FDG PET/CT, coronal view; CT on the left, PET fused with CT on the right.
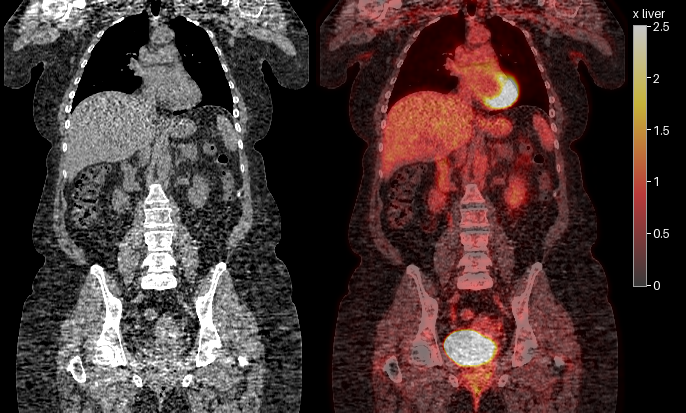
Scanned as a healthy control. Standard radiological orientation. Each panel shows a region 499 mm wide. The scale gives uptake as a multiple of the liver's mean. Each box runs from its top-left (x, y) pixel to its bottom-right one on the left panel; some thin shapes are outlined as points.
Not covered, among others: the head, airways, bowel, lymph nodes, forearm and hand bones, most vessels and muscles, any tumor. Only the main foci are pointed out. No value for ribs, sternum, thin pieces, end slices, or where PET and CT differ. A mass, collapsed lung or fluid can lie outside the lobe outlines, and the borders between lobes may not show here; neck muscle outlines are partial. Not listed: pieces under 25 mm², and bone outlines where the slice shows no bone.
The plane lies in the middle of the trunk.
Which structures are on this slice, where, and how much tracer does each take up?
Left adrenal gland at (175, 154) to (182, 166). The left kidney is at (188, 177) to (207, 207), mean uptake 1.1 times the liver's. Right kidney: (112, 190) to (128, 213). The liver is at (65, 92) to (155, 181), mean uptake on this slice 1.0 times the whole liver's mean. The left lower lobe is at (197, 94) to (232, 113) and (175, 113) to (182, 115), mean uptake 0.2 times the liver's. Right lower lobe outline (84, 70) (92, 70) (95, 73) (101, 73) (116, 81) (126, 83) (140, 81) (139, 87) (130, 94) (108, 90) (95, 93) (92, 96) (84, 97) (72, 110) (73, 100): mean uptake 0.3 times the liver's. Right middle lobe (85, 63) to (139, 82): mean uptake 0.3 times the liver's. The left upper lobe is at (170, 18) to (229, 97), mean uptake 0.3 times the liver's. Right upper lobe (89, 15) to (148, 63): mean uptake 0.3 times the liver's. Pancreas, (180, 145) to (196, 160), mean uptake 0.5 times the liver's. Spleen, (217, 116) to (237, 151), mean uptake 0.7 times the liver's. The stomach is at (163, 120) to (195, 140), mean uptake 0.9 times the liver's. Myocardium, outline (188, 81) (194, 82) (201, 92) (198, 102) (185, 109) (171, 109) (168, 104) (169, 101) (178, 104) (185, 103) (190, 99) (192, 92) (190, 86) (185, 84), above 2.5 times the liver's mean, the top of the scale. Left atrium (145, 66) to (184, 99): mean uptake 1.0 times the liver's. Right atrium: (143, 89) to (151, 97). The left ventricle is at (171, 85) to (191, 103), mean uptake 2.2 times the liver's. Aorta (156, 145) to (169, 181) and (152, 31) to (172, 44): mean uptake 0.8 times the liver's. The inferior vena cava is at (138, 94) to (154, 113) and (140, 142) to (150, 167), mean uptake 0.9 times the liver's. Portal and splenic vein: (178, 145) to (183, 148). Pulmonary artery, (141, 45) to (176, 63), mean uptake 0.9 times the liver's. Left gluteus maximus, (242, 312) to (260, 411), mean uptake 0.3 times the liver's. Right gluteus maximus: (63, 324) to (69, 353) and (68, 401) to (76, 412) and (63, 384) to (68, 391). The left gluteus medius is at (214, 272) to (248, 352), mean uptake 0.3 times the liver's. Right gluteus medius, (66, 274) to (99, 353), mean uptake 0.3 times the liver's. Left gluteus minimus at (218, 325) to (229, 343). The right gluteus minimus is at outline (101, 312) (104, 313) (104, 320) (99, 336) (91, 348) (86, 350) (88, 341) (96, 330). Left psoas, (171, 205) to (196, 274), mean uptake 0.3 times the liver's. The left iliacus is at (200, 277) to (207, 290). Right psoas, (119, 204) to (142, 276), mean uptake 0.3 times the liver's. The right iliacus is at (108, 277) to (117, 292). Left ilium and acetabulum (195, 261) to (225, 367): mean uptake 0.4 times the liver's. The left inferior pubic (ischiopubic) ramus and ischium are at (182, 373) to (191, 386). Right ilium and acetabulum, (91, 264) to (125, 365), mean uptake 0.5 times the liver's. The right inferior pubic (ischiopubic) ramus is at (132, 375) to (140, 386). Sacrum, (140, 272) to (176, 289), mean uptake 0.5 times the liver's. Left femur: (238, 356) to (246, 367). The right femur is at (68, 356) to (85, 383) and (94, 346) to (112, 364), mean uptake 0.2 times the liver's. Left humerus (237, 0) to (265, 18): mean uptake 0.4 times the liver's. Right humerus, (42, 0) to (65, 18), mean uptake 0.4 times the liver's. Left scapula: (222, 0) to (228, 5). The right scapula is at (59, 0) to (84, 21), mean uptake 0.5 times the liver's. The vertebrae (parts of four levels) are at (144, 185) to (168, 203) and (143, 208) to (172, 226) and (144, 230) to (171, 249) and (141, 253) to (175, 270), mean uptake 0.6 times the liver's. The right ribs are at (112, 18) to (123, 22) and (96, 31) to (102, 37) and (88, 44) to (93, 50) and (80, 60) to (86, 66) and (74, 76) to (79, 84) and (69, 91) to (74, 97) and (65, 105) to (70, 112) and (65, 120) to (68, 128) and (63, 144) to (65, 151) and (63, 170) to (65, 176). The left ribs are at (188, 19) to (198, 24) and (206, 29) to (212, 36) and (214, 47) to (220, 53) and (221, 63) to (226, 71) and (229, 82) to (232, 87) and (232, 97) to (237, 102) and (233, 108) to (237, 116) and (235, 123) to (239, 131) and (238, 139) to (242, 148) and (241, 164) to (243, 172) and (237, 192) to (239, 195).
There is also increased uptake at (128, 331) to (178, 364) (peak above 2.5 times the liver's mean, the top of the scale).